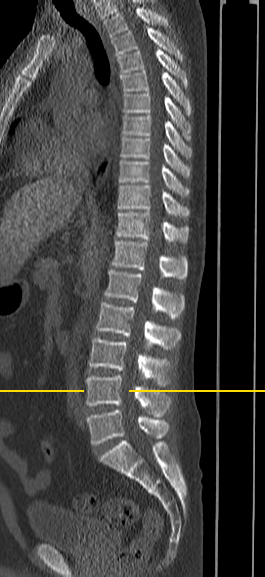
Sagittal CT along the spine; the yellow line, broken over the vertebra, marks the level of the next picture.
The line crosses the L4 vertebral body.
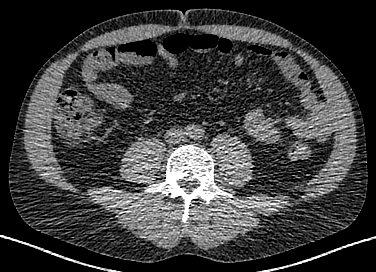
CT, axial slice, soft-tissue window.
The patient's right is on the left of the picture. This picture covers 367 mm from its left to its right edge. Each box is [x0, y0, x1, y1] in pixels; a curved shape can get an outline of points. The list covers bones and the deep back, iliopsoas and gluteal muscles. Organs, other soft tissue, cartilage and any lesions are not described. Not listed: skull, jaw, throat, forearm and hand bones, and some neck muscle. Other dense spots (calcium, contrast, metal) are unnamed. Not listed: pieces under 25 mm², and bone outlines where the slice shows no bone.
L4 vertebra: outline 186,145 201,148 211,157 213,183 231,197 215,193 208,201 195,195 188,204 187,218 183,220 185,199 182,195 178,193 171,197 170,192 148,190 166,180 169,157 177,148. The left deep back muscles are at [192, 199, 253, 244]. The right deep back muscles are at [120, 198, 182, 244]. Left psoas at [212, 136, 250, 186]. Right psoas at [123, 139, 165, 183].